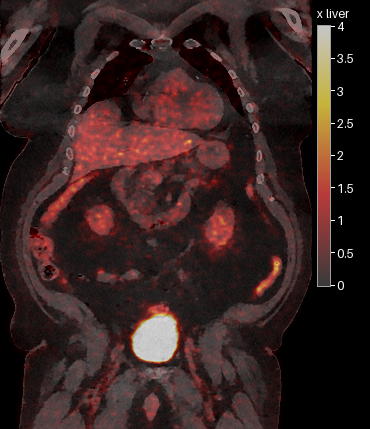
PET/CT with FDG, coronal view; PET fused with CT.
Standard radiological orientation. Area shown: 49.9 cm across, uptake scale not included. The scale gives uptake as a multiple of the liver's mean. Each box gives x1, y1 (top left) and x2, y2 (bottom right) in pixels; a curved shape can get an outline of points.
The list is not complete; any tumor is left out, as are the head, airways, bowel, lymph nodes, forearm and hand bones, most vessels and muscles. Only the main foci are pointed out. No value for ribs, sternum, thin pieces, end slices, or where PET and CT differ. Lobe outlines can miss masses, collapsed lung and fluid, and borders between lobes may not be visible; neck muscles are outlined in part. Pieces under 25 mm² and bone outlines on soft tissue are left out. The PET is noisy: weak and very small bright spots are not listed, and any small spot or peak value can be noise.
The plane lies in the middle of the trunk.
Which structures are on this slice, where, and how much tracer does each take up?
[{"structure": "urinary bladder", "location": "x1=133 y1=320 x2=174 y2=362", "uptake": "peak over 4 x liver, where the scale ends"}, {"structure": "left kidney", "location": "x1=206 y1=206 x2=234 y2=245", "uptake": "mean uptake 1.2 times the liver's"}, {"structure": "right kidney", "location": "x1=87 y1=205 x2=112 y2=234", "uptake": "mean uptake 1.1 times the liver's"}, {"structure": "liver", "location": "x1=73 y1=99 x2=203 y2=175", "uptake": "mean uptake on this slice 1.0 times the whole liver's mean"}, {"structure": "right middle lobe", "location": "x1=85 y1=70 x2=137 y2=107", "uptake": "mean uptake 0.2 times the liver's"}, {"structure": "left upper lobe", "location": "outline 196,46 205,49 228,71 231,82 237,90 243,114 238,112 238,109 232,104 229,95 221,85 210,78 209,75 194,67 180,54 182,49 191,49", "uptake": "mean uptake 0.2 times the liver's"}, {"structure": "right upper lobe", "location": "x1=101 y1=46 x2=151 y2=72", "uptake": "mean uptake 0.2 times the liver's"}, {"structure": "pancreas", "location": "x1=133 y1=161 x2=171 y2=212 and x1=182 y1=158 x2=207 y2=175", "uptake": "mean uptake 0.4 times the liver's"}, {"structure": "stomach", "location": "x1=196 y1=140 x2=228 y2=168", "uptake": "mean uptake 0.5 times the liver's"}, {"structure": "myocardium", "location": "x1=177 y1=81 x2=223 y2=129", "uptake": "mean uptake 0.4 times the liver's"}, {"structure": "right atrium", "location": "x1=132 y1=98 x2=149 y2=118", "uptake": "mean uptake 0.4 times the liver's"}, {"structure": "left ventricle", "location": "x1=186 y1=88 x2=217 y2=123", "uptake": "mean uptake 0.8 times the liver's"}, {"structure": "right ventricle", "location": "x1=147 y1=68 x2=193 y2=128", "uptake": "mean uptake 0.7 times the liver's"}, {"structure": "left external iliac or femoral artery", "location": "x1=186 y1=336 x2=193 y2=350"}, {"structure": "right external iliac or femoral artery", "location": "x1=110 y1=344 x2=118 y2=359"}, {"structure": "left external iliac or femoral vein", "location": "x1=183 y1=344 x2=194 y2=373"}, {"structure": "right femoral vein", "location": "x1=112 y1=354 x2=121 y2=373"}, {"structure": "portal and splenic vein", "location": "x1=149 y1=171 x2=163 y2=183 and x1=171 y1=174 x2=183 y2=179 and x1=119 y1=146 x2=126 y2=149", "uptake": "mean uptake 0.9 times the liver's"}, {"structure": "left iliopsoas", "location": "x1=197 y1=314 x2=225 y2=383", "uptake": "mean uptake 0.2 times the liver's"}, {"structure": "right iliopsoas", "location": "x1=87 y1=325 x2=107 y2=374", "uptake": "mean uptake 0.2 times the liver's"}, {"structure": "left humerus", "location": "x1=280 y1=8 x2=301 y2=32", "uptake": "mean uptake 0.2 times the liver's"}, {"structure": "right humerus", "location": "x1=1 y1=28 x2=27 y2=59", "uptake": "mean uptake 0.3 times the liver's"}, {"structure": "right ribs", "location": "x1=129 y1=40 x2=132 y2=45 and x1=106 y1=55 x2=111 y2=60 and x1=91 y1=70 x2=98 y2=78 and x1=82 y1=86 x2=89 y2=95 and x1=74 y1=105 x2=81 y2=113 and x1=68 y1=126 x2=73 y2=137 and x1=65 y1=148 x2=72 y2=159 and x1=63 y1=168 x2=67 y2=174"}, {"structure": "left ribs", "location": "x1=185 y1=40 x2=199 y2=47 and x1=211 y1=53 x2=220 y2=60 and x1=228 y1=70 x2=235 y2=78 and x1=237 y1=89 x2=243 y2=95 and x1=246 y1=104 x2=252 y2=110 and x1=252 y1=123 x2=258 y2=133 and x1=257 y1=150 x2=260 y2=160 and x1=256 y1=174 x2=262 y2=183"}]
There is also increased uptake at x1=274 y1=261 x2=278 y2=274 and x1=257 y1=284 x2=265 y2=290 (brightest of these: peak uptake 3.0 times the liver's mean), outside the named organs.